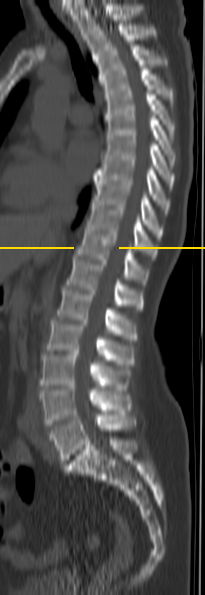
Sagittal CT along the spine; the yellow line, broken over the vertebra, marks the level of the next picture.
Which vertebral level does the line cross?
The line crosses the T11 vertebral body.
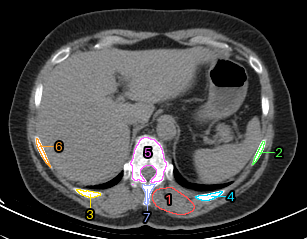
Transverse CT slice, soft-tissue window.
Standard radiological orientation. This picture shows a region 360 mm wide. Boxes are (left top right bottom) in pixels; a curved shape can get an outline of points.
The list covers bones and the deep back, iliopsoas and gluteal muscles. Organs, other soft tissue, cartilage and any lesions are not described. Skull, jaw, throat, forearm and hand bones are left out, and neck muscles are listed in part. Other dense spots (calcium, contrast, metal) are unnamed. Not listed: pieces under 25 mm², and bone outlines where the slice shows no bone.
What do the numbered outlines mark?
1: left deep back muscles
2: left 9th rib
3: right 10th rib
4: left 10th rib
5: T11 vertebra
6: right 9th rib
7: T10 vertebra
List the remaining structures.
Left 8th rib: (262 98 267 115)
Left 11th rib: (166 165 172 177)
Right 7th rib: (52 58 60 63)
Right 8th rib: (35 87 41 106)
Right 11th rib: (124 164 130 177)
Right deep back muscles: (97 186 142 213)